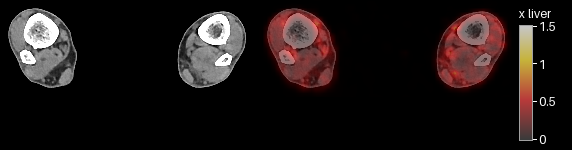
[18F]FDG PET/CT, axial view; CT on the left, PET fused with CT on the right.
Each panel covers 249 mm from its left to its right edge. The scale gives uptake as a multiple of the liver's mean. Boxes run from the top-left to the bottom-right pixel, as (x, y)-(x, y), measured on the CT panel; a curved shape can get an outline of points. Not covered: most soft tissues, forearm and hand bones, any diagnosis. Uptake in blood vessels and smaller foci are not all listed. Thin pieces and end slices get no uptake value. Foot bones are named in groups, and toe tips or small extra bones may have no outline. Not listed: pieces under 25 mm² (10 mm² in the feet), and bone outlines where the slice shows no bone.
Lower legs.
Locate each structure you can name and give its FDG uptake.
The left fibula is at (216, 52)-(232, 65). The right fibula is at (20, 49)-(34, 64). The left tibia is at (198, 14)-(231, 44), mean uptake 0.1 times the liver's. Right tibia (23, 12)-(59, 48): mean uptake 0.1 times the liver's.